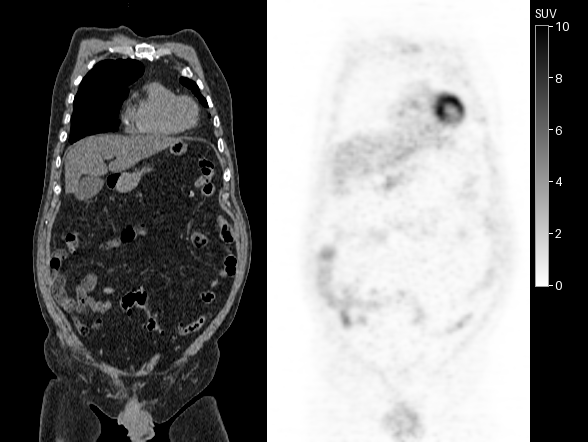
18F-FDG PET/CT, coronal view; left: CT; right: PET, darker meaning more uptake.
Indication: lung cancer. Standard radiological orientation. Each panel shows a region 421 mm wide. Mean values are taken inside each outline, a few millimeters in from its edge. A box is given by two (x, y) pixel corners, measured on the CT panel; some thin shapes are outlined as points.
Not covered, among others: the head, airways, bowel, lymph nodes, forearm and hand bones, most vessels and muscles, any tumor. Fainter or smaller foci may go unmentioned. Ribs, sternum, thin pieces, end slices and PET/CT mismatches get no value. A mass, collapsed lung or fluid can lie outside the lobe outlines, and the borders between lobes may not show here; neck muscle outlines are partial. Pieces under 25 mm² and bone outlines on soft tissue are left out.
The plane lies in the front part of the trunk.
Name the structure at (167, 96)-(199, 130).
Myocardium, SUVmean 7.0.
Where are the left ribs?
At (182, 67)-(191, 78) and (196, 81)-(201, 89) and (206, 97)-(211, 108) and (214, 116)-(218, 126) and (218, 139)-(222, 151) and (224, 169)-(228, 181).
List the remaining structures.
Portal and splenic vein: (104, 155)-(112, 158)
Left ventricle: (177, 103)-(192, 123); SUVmean 4.1
Stomach: (115, 165)-(152, 192) and (169, 140)-(186, 154); SUVmean 1.9
Right upper lobe: (77, 60)-(143, 95); SUVmean 0.3
Right atrium: (121, 109)-(136, 130); SUVmean 1.3
Right middle lobe: (70, 94)-(127, 141); SUVmean 0.3
Sternum: (133, 43)-(155, 59)
Gallbladder: (74, 176)-(103, 199); SUVmean 0.8
Right ribs: (88, 62)-(94, 68) and (74, 77)-(81, 85) and (69, 96)-(72, 102) and (65, 114)-(69, 123) and (60, 133)-(66, 141) and (57, 157)-(59, 166) and (52, 182)-(59, 192)
Left upper lobe: outline (179, 79) (187, 79) (188, 81) (194, 82) (194, 85) (197, 86) (197, 91) (199, 92) (199, 95) (203, 97) (206, 106) (203, 106) (198, 100) (198, 97) (195, 96) (188, 87) (183, 85)
Right ventricle: (134, 82)-(181, 134); SUVmean 1.8
Liver: (64, 135)-(178, 192); SUVmean 1.9
There is also increased uptake at (77, 318)-(80, 323) (peak SUV 4.4 in this picture), outside the named organs.